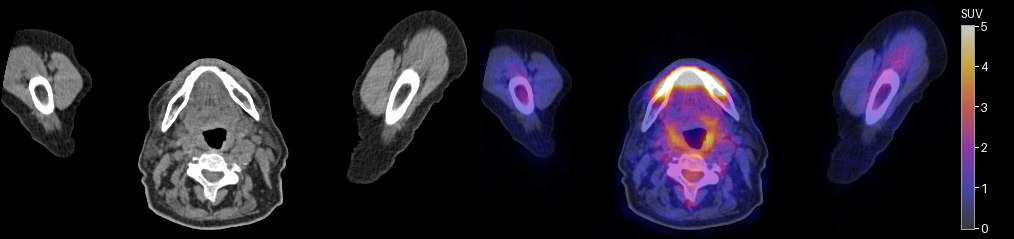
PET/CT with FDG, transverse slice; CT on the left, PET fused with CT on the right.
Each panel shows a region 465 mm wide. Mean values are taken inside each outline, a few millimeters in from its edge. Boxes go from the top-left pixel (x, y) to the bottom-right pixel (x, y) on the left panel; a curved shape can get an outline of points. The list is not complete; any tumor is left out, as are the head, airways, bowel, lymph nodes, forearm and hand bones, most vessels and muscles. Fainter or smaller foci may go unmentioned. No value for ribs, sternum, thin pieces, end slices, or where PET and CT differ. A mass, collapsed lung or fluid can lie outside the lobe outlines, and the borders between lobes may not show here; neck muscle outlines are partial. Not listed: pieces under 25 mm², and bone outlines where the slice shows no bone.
Level of the middle cervical spine.
Left humerus (386, 68) to (419, 124): SUVmean about 1.6. Right humerus (29, 76) to (53, 114): SUVmean about 1.6. Cervical vertebra, (188, 155) to (240, 201), SUVmean about 2.2.
An area of increased uptake lies at the level of the middle of the neck, over 4 cm in front of the spine, near the midline, covering (172, 66) to (247, 104); peak over SUV 5, where the scale ends. A focus of increased uptake lies at the level of the middle of the neck, near the midline, next to the spine, at (186, 117) to (237, 157); peak SUV 4.3 in this picture.